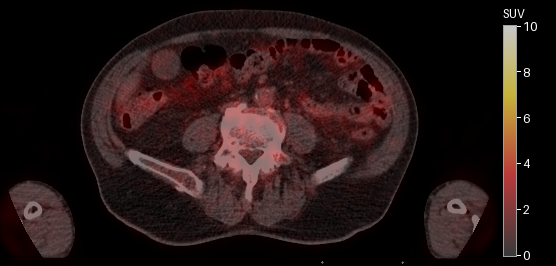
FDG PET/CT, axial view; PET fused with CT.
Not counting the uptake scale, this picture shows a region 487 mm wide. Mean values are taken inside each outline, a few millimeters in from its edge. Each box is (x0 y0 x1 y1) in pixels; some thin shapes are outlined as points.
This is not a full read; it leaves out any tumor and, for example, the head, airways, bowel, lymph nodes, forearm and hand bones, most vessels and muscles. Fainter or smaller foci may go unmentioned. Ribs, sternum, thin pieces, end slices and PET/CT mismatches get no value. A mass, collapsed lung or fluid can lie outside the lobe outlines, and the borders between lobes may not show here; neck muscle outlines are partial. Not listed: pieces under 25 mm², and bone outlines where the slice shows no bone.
Lower abdomen, at the iliac crests.
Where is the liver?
At (117 70 139 102).
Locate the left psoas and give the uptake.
At (286 113 314 152); SUVmean 0.7.
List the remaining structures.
Aorta: (254 89 271 105); SUVmean 1.8
Vertebra: (214 104 290 199); SUVmean 1.5
Right ilium: outline 129,149 169,166 190,170 201,180 201,194 191,196 184,189 178,189 177,184 165,175 132,162 125,152; SUVmean 1.0
Right deep back muscles: (205 172 242 220); SUVmean 0.7
Right psoas: (182 115 217 151); SUVmean 0.9
Gallbladder: (152 50 177 79); SUVmean 0.9
Left ilium: (311 156 351 183)
Left deep back muscles: (255 175 304 223); SUVmean 0.6